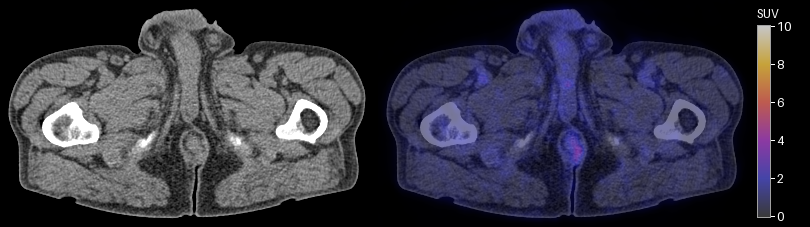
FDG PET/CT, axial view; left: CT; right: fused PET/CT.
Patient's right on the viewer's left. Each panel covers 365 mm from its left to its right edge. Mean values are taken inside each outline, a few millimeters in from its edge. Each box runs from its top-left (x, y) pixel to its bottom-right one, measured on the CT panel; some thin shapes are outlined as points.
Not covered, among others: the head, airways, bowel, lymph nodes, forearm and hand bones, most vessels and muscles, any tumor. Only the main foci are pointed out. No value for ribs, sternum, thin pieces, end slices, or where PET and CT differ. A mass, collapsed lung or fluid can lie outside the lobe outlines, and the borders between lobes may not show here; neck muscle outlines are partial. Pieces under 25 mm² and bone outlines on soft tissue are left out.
Pelvis.
Left gluteus maximus (218, 152) to (337, 204): mean SUV 0.7. Right gluteus maximus (32, 154) to (166, 204): mean SUV 0.7. The left ischium is at (230, 137) to (240, 145). Right ischium at (140, 134) to (151, 147). The left femur is at (276, 99) to (327, 142), mean SUV 0.7. The right femur is at (42, 102) to (98, 146), mean SUV 1.1.